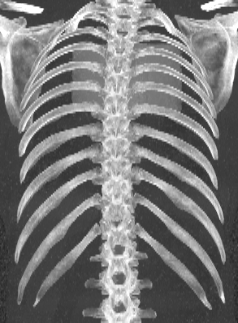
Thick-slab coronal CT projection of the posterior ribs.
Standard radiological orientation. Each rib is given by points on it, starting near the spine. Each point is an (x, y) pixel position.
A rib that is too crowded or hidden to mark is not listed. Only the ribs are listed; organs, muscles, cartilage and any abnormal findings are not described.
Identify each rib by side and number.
Right 1st rib: (74, 25)
Left 1st rib: (154, 12) (172, 32)
Left 2nd rib: (153, 22)
Right 3rd rib: (93, 31) (72, 34)
Left 3rd rib: (151, 36) (171, 41)
Right 4th rib: (91, 46) (70, 48) (48, 59)
Left 4th rib: (149, 50) (170, 54) (189, 66)
Right 5th rib: (89, 66) (68, 66) (47, 76)
Left 5th rib: (147, 66) (168, 70) (188, 81)
Right 6th rib: (88, 85) (67, 87) (46, 96)
Left 6th rib: (146, 87) (167, 89) (187, 99)
Right 7th rib: (87, 106) (66, 109) (45, 119)
Left 7th rib: (146, 107) (166, 111) (187, 122)
Right 8th rib: (87, 130) (66, 135) (46, 146)
Left 8th rib: (145, 131) (166, 137) (187, 149)
Right 9th rib: (87, 153) (67, 161) (46, 175)
Left 9th rib: (146, 153) (167, 164) (188, 177)
Right 10th rib: (88, 175) (67, 188) (47, 206)
Left 10th rib: (146, 176) (167, 189) (188, 204)
Right 11th rib: (88, 203) (68, 221) (48, 243)
Left 11th rib: (147, 203) (168, 222) (189, 240)
Right 12th rib: (89, 237) (69, 259) (49, 281)
Left 12th rib: (148, 238) (169, 259) (191, 280)